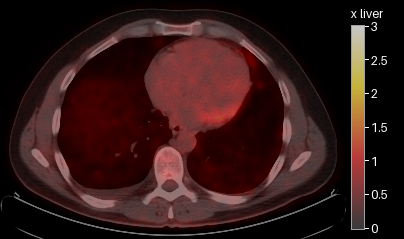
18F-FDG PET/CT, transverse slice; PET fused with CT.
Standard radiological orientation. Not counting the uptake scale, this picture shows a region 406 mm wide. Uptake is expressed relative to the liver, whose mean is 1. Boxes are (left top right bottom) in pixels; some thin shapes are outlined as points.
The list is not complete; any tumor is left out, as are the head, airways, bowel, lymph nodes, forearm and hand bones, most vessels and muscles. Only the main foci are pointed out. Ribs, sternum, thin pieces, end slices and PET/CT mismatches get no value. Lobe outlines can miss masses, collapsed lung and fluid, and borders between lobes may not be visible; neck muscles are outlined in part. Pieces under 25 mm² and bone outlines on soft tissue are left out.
Thoracic level.
[{"structure": "lower lobe of the left lung", "location": "(187 105 282 193)", "uptake": "about 0.3 x liver"}, {"structure": "lower lobe of the right lung", "location": "(58 94 171 196)", "uptake": "about 0.4 x liver"}, {"structure": "middle lobe of the right lung", "location": "(67 37 175 106)", "uptake": "about 0.3 x liver"}, {"structure": "upper lobe of the left lung", "location": "(238 48 282 111)", "uptake": "about 0.3 x liver"}, {"structure": "heart muscle", "location": "outline 226,55 238,57 245,64 249,77 248,90 232,115 217,124 210,124 207,119 225,111 239,94 242,86 239,67 233,62 227,62 193,85 188,93 185,86 209,62", "uptake": "about 0.5 x liver"}, {"structure": "left atrium", "location": "(173 98 206 125)", "uptake": "about 0.6 x liver"}, {"structure": "right atrium", "location": "(144 62 184 110)", "uptake": "about 0.6 x liver"}, {"structure": "left ventricle", "location": "(188 63 241 118)", "uptake": "about 0.6 x liver"}, {"structure": "right ventricle", "location": "(161 39 230 85)", "uptake": "about 0.6 x liver"}, {"structure": "aorta", "location": "(177 132 196 151)", "uptake": "about 0.5 x liver"}, {"structure": "left paraspinal muscles", "location": "(174 198 214 218)", "uptake": "about 0.2 x liver"}, {"structure": "right paraspinal muscles", "location": "(124 199 166 218)", "uptake": "about 0.2 x liver"}, {"structure": "left scapula", "location": "(291 152 310 169)"}, {"structure": "right scapula", "location": "(32 150 47 166)"}, {"structure": "sternum", "location": "(160 23 193 34)"}, {"structure": "vertebrae (parts of two levels)", "location": "(143 147 195 203) and (168 209 172 217)", "uptake": "about 0.7 x liver"}, {"structure": "right ribs", "location": "(88 40 112 58) and (61 70 74 90) and (53 110 59 134) and (56 153 68 181) and (82 195 114 207)"}, {"structure": "left ribs", "location": "(241 41 266 63) and (279 82 289 105) and (283 119 290 143) and (266 157 283 185) and (206 191 245 203)"}]